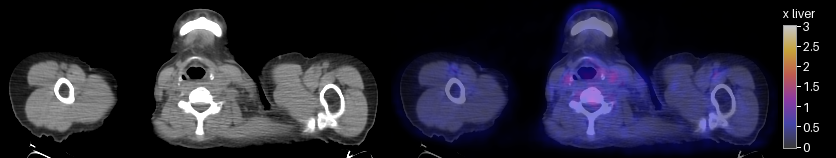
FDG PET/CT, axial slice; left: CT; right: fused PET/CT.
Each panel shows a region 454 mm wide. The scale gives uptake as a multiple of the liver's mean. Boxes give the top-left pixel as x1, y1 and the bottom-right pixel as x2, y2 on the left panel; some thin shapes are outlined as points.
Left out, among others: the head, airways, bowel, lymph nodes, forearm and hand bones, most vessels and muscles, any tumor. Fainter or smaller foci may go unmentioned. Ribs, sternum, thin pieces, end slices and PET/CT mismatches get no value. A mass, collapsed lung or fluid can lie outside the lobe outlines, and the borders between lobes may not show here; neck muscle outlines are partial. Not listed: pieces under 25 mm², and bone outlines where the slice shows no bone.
Level of the middle cervical spine.
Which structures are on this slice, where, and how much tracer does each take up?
Outlined structures:
Left paraspinal muscles (part): x1=206 y1=116 x2=225 y2=133; about 0.5 x liver
Right paraspinal muscles (part): x1=175 y1=117 x2=192 y2=131
Left clavicle: x1=308 y1=119 x2=314 y2=129
Left humerus: x1=320 y1=84 x2=344 y2=119; about 0.3 x liver
Right humerus: x1=54 y1=78 x2=73 y2=103; about 0.4 x liver
Left scapula: x1=318 y1=114 x2=335 y2=126
Cervical vertebrae (parts of two levels): x1=190 y1=87 x2=208 y2=100 and outline 208,95 214,103 222,103 217,112 209,113 202,120 202,133 198,134 196,133 197,117 180,107 178,103 183,101 196,112 203,113 211,106 209,102 202,101 and x1=189 y1=96 x2=197 y2=102